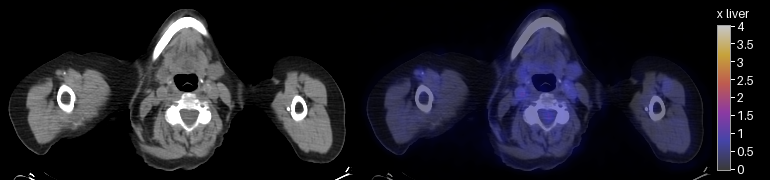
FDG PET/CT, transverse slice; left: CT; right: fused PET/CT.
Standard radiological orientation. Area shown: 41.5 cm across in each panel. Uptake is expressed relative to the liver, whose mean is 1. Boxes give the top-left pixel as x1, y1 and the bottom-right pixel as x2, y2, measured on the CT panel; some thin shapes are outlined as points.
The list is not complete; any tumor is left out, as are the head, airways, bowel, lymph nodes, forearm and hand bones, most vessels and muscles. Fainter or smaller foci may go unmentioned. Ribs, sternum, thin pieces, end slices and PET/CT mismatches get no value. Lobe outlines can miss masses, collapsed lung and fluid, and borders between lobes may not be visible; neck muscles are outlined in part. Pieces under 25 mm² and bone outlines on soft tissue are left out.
Level of the middle cervical spine.
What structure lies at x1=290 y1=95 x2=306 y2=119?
Left humerus, about 0.3 x liver.
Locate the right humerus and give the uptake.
At x1=57 y1=84 x2=74 y2=111; about 0.4 x liver.
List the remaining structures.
Cervical vertebrae (parts of two levels): x1=182 y1=93 x2=193 y2=98 and x1=166 y1=100 x2=210 y2=119